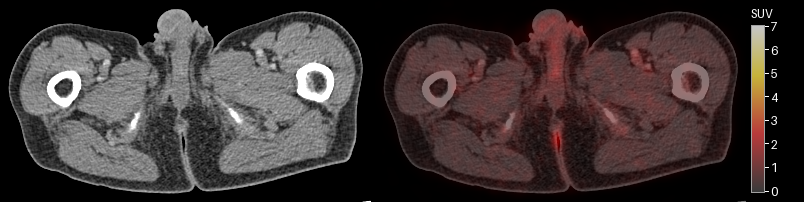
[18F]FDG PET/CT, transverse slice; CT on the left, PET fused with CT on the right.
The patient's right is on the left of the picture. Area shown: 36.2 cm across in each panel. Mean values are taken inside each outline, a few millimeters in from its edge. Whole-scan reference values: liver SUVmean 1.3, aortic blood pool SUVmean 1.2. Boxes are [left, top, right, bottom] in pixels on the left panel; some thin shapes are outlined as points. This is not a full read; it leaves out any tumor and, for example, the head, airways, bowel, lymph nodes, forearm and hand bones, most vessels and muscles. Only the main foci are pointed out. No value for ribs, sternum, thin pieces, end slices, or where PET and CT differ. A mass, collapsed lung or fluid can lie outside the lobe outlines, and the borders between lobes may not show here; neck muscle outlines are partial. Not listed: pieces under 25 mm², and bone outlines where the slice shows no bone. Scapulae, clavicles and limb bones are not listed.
The slice passes through the pelvis.
On this slice:
Left gluteus maximus: [222, 113, 330, 172]; mean SUV 0.5
Right gluteus maximus: [54, 122, 155, 178]; mean SUV 0.5
Left pelvic bone: [231, 110, 240, 122]
Right pelvic bone: [131, 114, 139, 129]